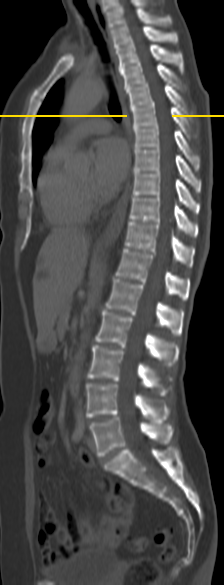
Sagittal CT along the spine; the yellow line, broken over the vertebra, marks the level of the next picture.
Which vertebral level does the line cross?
The line runs through the body of T6.
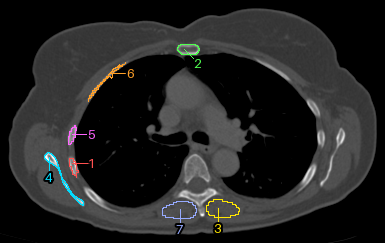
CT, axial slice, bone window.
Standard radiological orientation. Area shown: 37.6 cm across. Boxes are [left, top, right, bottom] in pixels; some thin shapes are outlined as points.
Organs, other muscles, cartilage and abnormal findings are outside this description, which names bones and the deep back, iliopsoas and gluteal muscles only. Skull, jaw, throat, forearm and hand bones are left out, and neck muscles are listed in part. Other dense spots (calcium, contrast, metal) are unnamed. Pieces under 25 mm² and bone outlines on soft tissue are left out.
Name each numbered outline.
1: right 5th rib
2: sternum
3: left deep back muscles
4: right scapula
5: right 4th rib
6: right 3rd rib
7: right deep back muscles
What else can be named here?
Part of T5: [199, 207, 204, 215]
T6 vertebra: [185, 155, 210, 183] and [177, 188, 221, 206]
Left 3rd rib: [257, 59, 290, 81]
Left 4th rib: [306, 99, 319, 117]
Left 5th rib: [317, 131, 324, 147]
Left 6th rib: [297, 165, 315, 192]
Right 6th rib: [85, 187, 116, 212]
Left scapula: [320, 129, 345, 185]